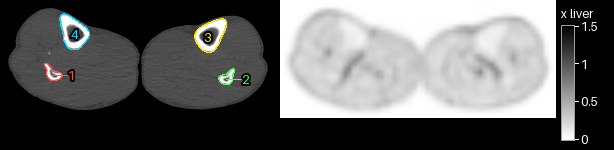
18F-FDG PET/CT, transverse slice (bone window); left: CT; right: PET, darker meaning more uptake.
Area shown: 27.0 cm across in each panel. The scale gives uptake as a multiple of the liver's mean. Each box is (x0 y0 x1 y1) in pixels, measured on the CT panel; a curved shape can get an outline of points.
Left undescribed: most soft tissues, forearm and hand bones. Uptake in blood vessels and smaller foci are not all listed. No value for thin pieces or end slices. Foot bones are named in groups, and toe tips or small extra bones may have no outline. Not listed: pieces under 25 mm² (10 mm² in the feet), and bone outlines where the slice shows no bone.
Lower legs.
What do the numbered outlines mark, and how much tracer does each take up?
1: right fibula
2: left fibula
3: left tibia, mean uptake 0.1 times the liver's
4: right tibia, mean uptake 0.1 times the liver's